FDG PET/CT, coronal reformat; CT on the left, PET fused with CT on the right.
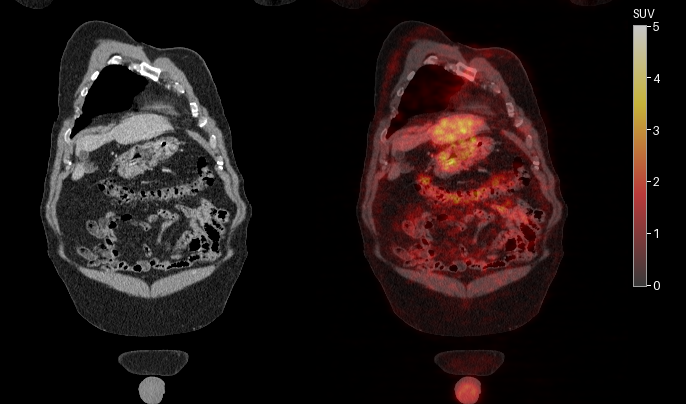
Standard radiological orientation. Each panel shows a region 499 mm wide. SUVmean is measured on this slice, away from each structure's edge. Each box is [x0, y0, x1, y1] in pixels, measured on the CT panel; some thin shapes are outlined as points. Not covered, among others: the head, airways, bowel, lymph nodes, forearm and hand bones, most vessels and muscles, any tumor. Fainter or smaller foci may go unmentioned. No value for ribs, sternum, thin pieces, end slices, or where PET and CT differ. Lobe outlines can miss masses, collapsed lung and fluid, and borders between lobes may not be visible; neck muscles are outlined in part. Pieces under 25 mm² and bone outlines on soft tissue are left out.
The plane lies in the front part of the trunk.
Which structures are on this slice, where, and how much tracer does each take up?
Gallbladder, [77, 150, 88, 161] and [84, 164, 95, 172], SUVmean 0.5, well below the liver. Liver, [75, 114, 171, 156] and [71, 162, 84, 179], SUVmean 2.1. Right middle lobe [70, 74, 143, 134]: SUVmean 0.4, well below the liver. The right upper lobe is at [94, 64, 133, 80]. Stomach [117, 136, 177, 178]: SUVmean 2.0, similar to the liver. The right ventricle is at [151, 101, 175, 113]. Sternum: [139, 62, 159, 80]. The right ribs are at [107, 56, 113, 62] and [91, 71, 97, 78] and [80, 87, 86, 94] and [65, 129, 70, 140].